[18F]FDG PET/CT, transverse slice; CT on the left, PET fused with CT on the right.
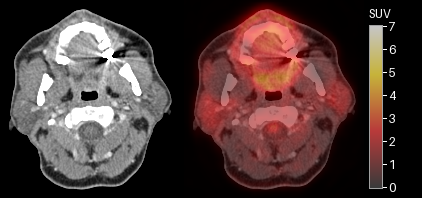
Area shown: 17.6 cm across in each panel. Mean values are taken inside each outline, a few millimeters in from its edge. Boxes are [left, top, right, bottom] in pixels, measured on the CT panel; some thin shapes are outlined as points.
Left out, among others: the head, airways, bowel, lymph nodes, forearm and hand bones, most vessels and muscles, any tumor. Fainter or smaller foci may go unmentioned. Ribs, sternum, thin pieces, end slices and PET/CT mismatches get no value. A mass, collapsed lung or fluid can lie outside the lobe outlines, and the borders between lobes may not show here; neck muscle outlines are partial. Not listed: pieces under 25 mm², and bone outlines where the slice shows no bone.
Level of the upper cervical spine.
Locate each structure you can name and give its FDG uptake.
Cervical vertebra: [73, 106, 112, 125] and [66, 112, 71, 126]
Focal uptake at the level of the upper neck, near the midline, in front of the spine, at [69, 59, 114, 89]: peak SUV 4.0 in this picture. A focus of increased uptake lies at the level of the upper neck, over 4 cm in front of the spine, near the midline, at [88, 15, 108, 28]; peak SUV 3.5 in this picture. Focal uptake at the level of the upper neck, over 4 cm in front of the spine, near the midline, at [73, 24, 99, 48]: peak SUV 3.4 in this picture.